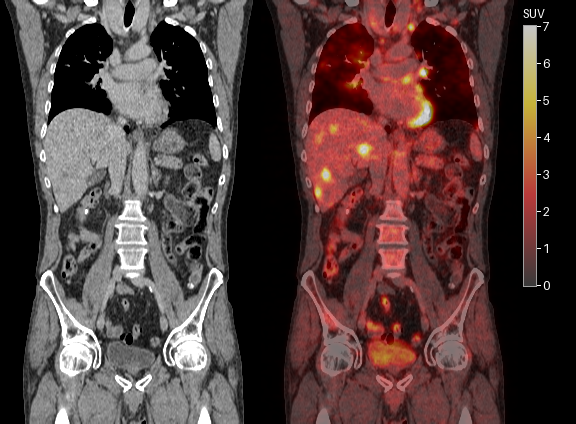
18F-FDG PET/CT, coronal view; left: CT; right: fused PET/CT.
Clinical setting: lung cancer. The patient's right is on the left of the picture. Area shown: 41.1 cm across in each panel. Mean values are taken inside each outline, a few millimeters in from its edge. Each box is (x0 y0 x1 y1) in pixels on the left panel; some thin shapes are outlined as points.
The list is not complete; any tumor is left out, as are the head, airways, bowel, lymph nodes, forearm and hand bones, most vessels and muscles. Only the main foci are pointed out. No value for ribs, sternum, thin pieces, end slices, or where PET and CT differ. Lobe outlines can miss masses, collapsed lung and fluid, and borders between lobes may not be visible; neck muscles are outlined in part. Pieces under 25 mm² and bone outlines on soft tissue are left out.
The plane lies in the middle of the trunk.
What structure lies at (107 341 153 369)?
Urinary bladder, peak SUV 4.4 in this picture.
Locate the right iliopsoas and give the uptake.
Outline 107,221 111,223 111,262 108,280 92,325 86,327 64,305 57,285 61,287 62,292 69,298 74,300 82,299 86,276 90,266 95,262 102,249 and (68 381 78 397); SUVmean 0.9.
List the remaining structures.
Pulmonary artery: (109 58 155 78); SUVmean 1.5
Left iliac artery: outline 145,278 153,281 162,310 159,309 156,296 153,292 151,292 148,285 146,284
Stomach: (153 129 183 155); SUVmean 2.0
Left iliac vein: (131 276 145 288)
Right common iliac vein: (112 266 120 280)
Left gluteus medius: (215 285 230 348); SUVmean 1.0
Portal and splenic vein: (89 154 98 160) and (156 159 160 164)
Left pubic bone: (136 373 150 391); SUVmean 1.3
Right upper lobe: (54 24 111 74); SUVmean 1.4
Right lower lobe: (48 83 110 121) and (123 126 127 130); SUVmean 0.8
Aorta: (132 141 146 194) and (127 45 150 59); SUVmean 1.9
Right gluteus medius: (29 296 47 357); SUVmean 1.0
Left external iliac vein: (159 313 167 329)
Spleen: (208 135 220 160); SUVmean 1.7
Myocardium: (156 105 166 121); peak above SUV 7, the top of the scale
Right middle lobe: (54 73 106 98); SUVmean 1.3
Right clavicle: (84 0 96 5)
Right iliac artery: outline 110,280 113,281 112,292 106,298 106,303 103,309 101,309 107,285 109,284
Pancreas: (158 156 182 170); SUVmean 2.5
Inferior vena cava: (109 118 125 194); SUVmean 1.8
Right pubic bone: (115 373 130 389)
Liver: (45 109 113 211) and (125 143 129 153); SUVmean 2.0
Left upper lobe: (150 21 211 110); SUVmean 0.9
Left adrenal gland: (151 163 161 185)
Left thyroid lobe: (131 0 148 29); SUVmean 1.2 away from the focus
Gallbladder: (88 174 98 183)
Right femur: (59 343 91 376) and (55 405 69 423); SUVmean 0.4
Left ribs: (165 17 177 25) and (184 26 195 35) and (200 43 205 52) and (206 58 211 68) and (208 75 212 85) and (213 96 218 106) and (217 118 221 130) and (223 144 227 157) and (219 174 224 183) and (212 203 216 211)
Vertebrae (parts of three levels): (118 201 145 219) and (116 223 146 243) and (118 248 146 267); SUVmean 2.3
Left iliopsoas: outline 151,225 155,227 161,254 179,285 183,300 194,295 205,278 202,297 180,324 177,325 170,325 168,322 151,273 150,242 148,239 and (186 379 199 395); SUVmean 0.8
Right gluteus minimus: (46 295 59 359); SUVmean 1.1
Right thyroid lobe: (112 4 122 25); SUVmean 1.3
Right humerus: (33 0 47 3)
Left clavicle: (164 0 175 5)
Right external iliac vein: (96 313 103 329)
Left ilium and acetabulum: outline 211,268 219,270 222,282 216,287 208,300 200,328 201,340 198,342 185,342 180,348 172,350 171,355 174,363 173,365 167,365 162,355 164,343 172,330 176,326 182,325 201,301 207,288; SUVmean 0.9
Right ribs: (83 17 94 23) and (65 28 73 37) and (55 47 61 55) and (50 64 55 72) and (48 81 52 91) and (46 101 49 112) and (41 124 45 138) and (40 150 44 160) and (45 178 49 185) and (54 204 57 211)
Left femur: (175 341 206 370) and (197 405 210 423); SUVmean 0.5
Left lower lobe: (175 101 214 123); SUVmean 0.5
Left gluteus minimus: (203 298 216 352); SUVmean 1.0
Right ilium and acetabulum: outline 46,270 51,272 56,294 62,305 79,325 91,330 99,345 100,363 95,369 92,367 92,356 87,354 84,348 78,348 77,346 66,348 62,342 59,315 50,296 40,284; SUVmean 1.0
Left atrium: (111 81 157 121); SUVmean 1.9
Increased uptake in or close to the urinary bladder lies at (114 356 117 359) and (121 355 127 359); brightest of these: peak SUV 4.4 in this picture.
There is a focus of increased uptake in the chest, left of the midline, next to the left upper lobe (peak above SUV 7, the top of the scale), at (157 68 167 78). There is a focus of increased uptake in the chest, left of the midline, next to the left upper lobe and the left thyroid lobe (peak SUV 6.9 in this picture), at (145 23 153 31). Focal uptake in the chest, left of the midline, next to the left upper lobe and the pulmonary artery, at (145 75 162 95): peak SUV 5.4 in this picture. A focus of increased uptake lies in the right lung field, in or next to the right middle lobe, at (83 81 101 89); peak SUV 4.3 in this picture. There is a focus of increased uptake in the right lung field, in or next to the right upper lobe (peak SUV 3.9 in this picture), at (91 49 106 67). A focus of increased uptake lies in the lower neck or upper chest, right of the midline, next to the right thyroid lobe, at (109 17 114 25); peak SUV 3.6 in this picture.
Further areas of uptake in the abdomen or pelvis: (96 144 109 157), (60 169 69 181), (54 188 59 196) and (70 126 73 132); brightest of these: peak above SUV 7, the top of the scale.